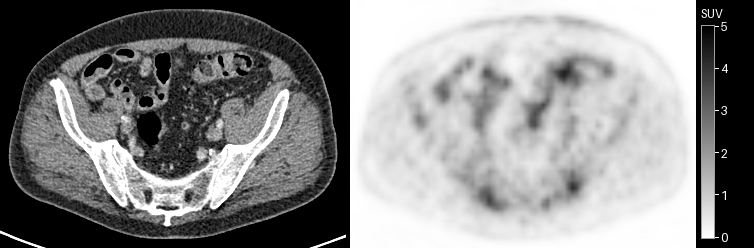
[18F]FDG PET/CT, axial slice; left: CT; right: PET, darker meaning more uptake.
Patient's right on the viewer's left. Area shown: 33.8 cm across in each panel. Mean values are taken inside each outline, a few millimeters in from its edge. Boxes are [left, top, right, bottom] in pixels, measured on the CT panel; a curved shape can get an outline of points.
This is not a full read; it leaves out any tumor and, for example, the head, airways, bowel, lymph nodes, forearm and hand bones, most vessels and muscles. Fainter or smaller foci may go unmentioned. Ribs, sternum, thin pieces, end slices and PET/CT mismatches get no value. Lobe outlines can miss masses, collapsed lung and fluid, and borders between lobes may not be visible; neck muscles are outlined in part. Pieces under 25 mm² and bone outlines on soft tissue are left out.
Pelvis.
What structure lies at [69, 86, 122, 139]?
Right iliopsoas, SUVmean about 0.8.
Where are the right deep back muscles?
At [139, 212, 161, 222].
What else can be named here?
Left gluteus medius: [243, 106, 319, 187]; SUVmean about 0.7
Right iliac vein: [122, 123, 132, 133]
Right ilium: outline 57,78 67,89 79,127 99,143 113,141 113,159 118,163 125,182 124,205 120,205 106,190 91,155 63,125 56,91 49,84; SUVmean about 1.4
Left ilium: outline 285,89 289,97 275,136 248,163 232,193 218,207 211,207 214,183 226,156 226,146 244,145 252,140 265,124 274,101; SUVmean about 1.7
Right iliac artery: [122, 115, 128, 122]
Left gluteus minimus: outline 291,97 304,101 295,127 281,144 263,151 279,131; SUVmean about 0.8
Left iliac vein: [209, 126, 222, 140]
Sacrum: outline 116,145 127,151 137,168 166,182 181,180 201,171 213,161 214,155 222,151 225,156 213,178 212,193 204,205 179,216 173,214 165,225 164,214 137,208 129,199 122,168 113,153; SUVmean about 1.7
Left iliac artery: [216, 118, 222, 127]
Right gluteus minimus: outline 46,89 51,92 56,113 75,147 52,131 42,105 42,95; SUVmean about 0.7
Right gluteus medius: [23, 105, 96, 181]; SUVmean about 0.7
Left gluteus maximus: outline 294,178 307,178 307,184 295,193 223,213 251,192; SUVmean about 0.6
Right gluteus maximus: outline 34,171 47,172 85,186 110,200 115,211 106,213 49,190 39,184; SUVmean about 0.6
Left iliopsoas: [220, 81, 284, 144]; SUVmean about 0.9
Further areas of uptake in the abdomen or pelvis: [210, 70, 218, 77]; peak SUV 4.4 in this picture.